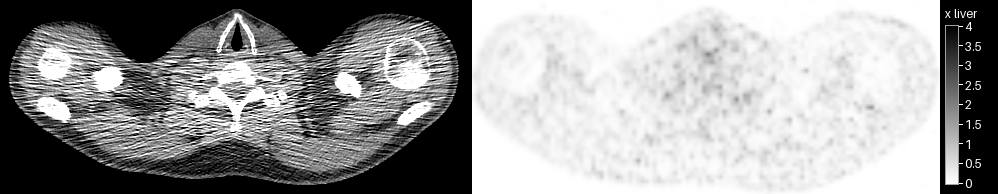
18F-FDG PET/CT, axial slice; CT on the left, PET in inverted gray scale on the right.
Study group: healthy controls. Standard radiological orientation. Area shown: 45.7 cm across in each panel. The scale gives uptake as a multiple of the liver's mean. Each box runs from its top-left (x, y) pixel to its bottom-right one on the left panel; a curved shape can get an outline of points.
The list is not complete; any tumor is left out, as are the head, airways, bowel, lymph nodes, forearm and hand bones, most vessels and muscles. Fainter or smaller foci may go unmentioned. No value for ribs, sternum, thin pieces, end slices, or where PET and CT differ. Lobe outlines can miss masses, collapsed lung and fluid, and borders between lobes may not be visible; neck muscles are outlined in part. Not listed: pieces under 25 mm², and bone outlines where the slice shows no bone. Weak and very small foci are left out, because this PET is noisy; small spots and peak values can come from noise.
The slice passes through the lower neck.
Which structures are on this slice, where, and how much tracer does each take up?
Structures:
Left paraspinal muscles (part): (243, 107) to (270, 140); about 0.3 x liver
Right paraspinal muscles (part): (200, 105) to (227, 135); about 0.3 x liver
Left clavicle: (336, 72) to (364, 97); about 0.4 x liver
Right clavicle: (79, 67) to (122, 90); about 0.5 x liver
Left humerus: (382, 37) to (430, 90); about 0.1 x liver
Right humerus: (36, 42) to (73, 84); about 0.1 x liver
Left scapula: (398, 101) to (430, 125) and (370, 87) to (387, 95); about 0.3 x liver
Right scapula: (38, 91) to (69, 121); about 0.4 x liver
Vertebrae (parts of two levels): (209, 62) to (270, 83) and (197, 76) to (210, 80) and outline (211, 88) (217, 88) (232, 102) (241, 102) (251, 92) (261, 92) (262, 95) (259, 96) (261, 98) (249, 100) (235, 120) (231, 108) (225, 101) (209, 95) and (257, 88) to (279, 106) and (195, 95) to (210, 106); about 0.7 x liver
Right rib: (190, 92) to (195, 97)
Left rib: (278, 92) to (286, 99)